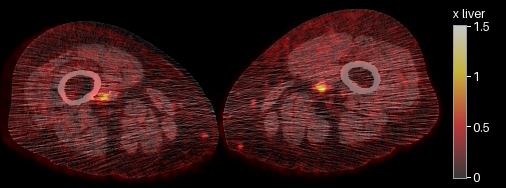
18F-FDG PET/CT, axial slice; PET fused with CT.
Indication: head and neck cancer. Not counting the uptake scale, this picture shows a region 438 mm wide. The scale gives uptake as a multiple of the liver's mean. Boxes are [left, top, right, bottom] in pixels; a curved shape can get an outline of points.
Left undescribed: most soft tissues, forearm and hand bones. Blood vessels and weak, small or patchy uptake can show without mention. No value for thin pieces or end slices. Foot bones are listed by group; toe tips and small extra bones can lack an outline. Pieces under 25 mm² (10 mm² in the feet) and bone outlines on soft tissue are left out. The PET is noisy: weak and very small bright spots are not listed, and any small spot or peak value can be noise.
Thighs.
Left femur, [340, 60, 380, 94], mean uptake 0.2 times the liver's. The right femur is at [58, 70, 100, 105], mean uptake 0.2 times the liver's.